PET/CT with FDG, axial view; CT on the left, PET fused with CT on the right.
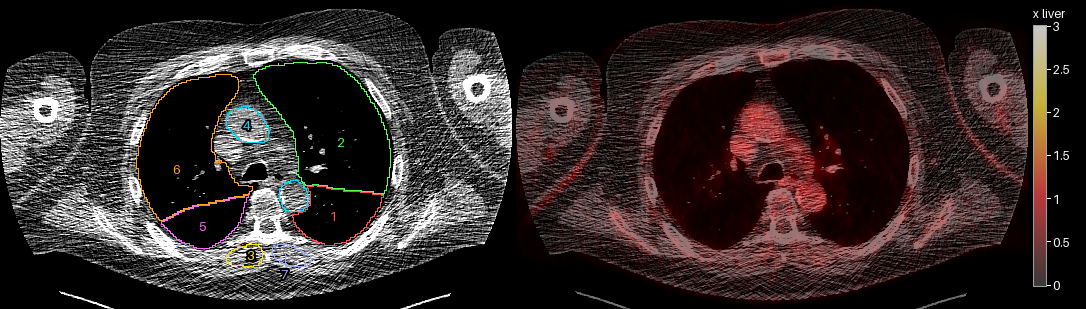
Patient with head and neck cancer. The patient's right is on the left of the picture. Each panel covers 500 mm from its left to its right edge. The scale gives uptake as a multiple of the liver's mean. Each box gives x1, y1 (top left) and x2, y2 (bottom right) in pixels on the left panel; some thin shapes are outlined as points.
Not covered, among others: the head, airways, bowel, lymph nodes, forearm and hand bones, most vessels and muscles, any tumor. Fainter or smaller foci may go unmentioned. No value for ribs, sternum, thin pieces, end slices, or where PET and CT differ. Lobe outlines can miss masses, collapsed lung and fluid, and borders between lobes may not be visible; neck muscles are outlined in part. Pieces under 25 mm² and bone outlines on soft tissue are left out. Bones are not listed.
The slice passes through the chest.
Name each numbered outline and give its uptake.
1: lower lobe of the left lung, about 0.2 x liver
2: upper lobe of the left lung, about 0.1 x liver
3: right paraspinal muscles, about 0.5 x liver
4: aorta, about 0.9 x liver
5: lower lobe of the right lung, about 0.1 x liver
6: upper lobe of the right lung, about 0.2 x liver
7: left paraspinal muscles, about 0.5 x liver